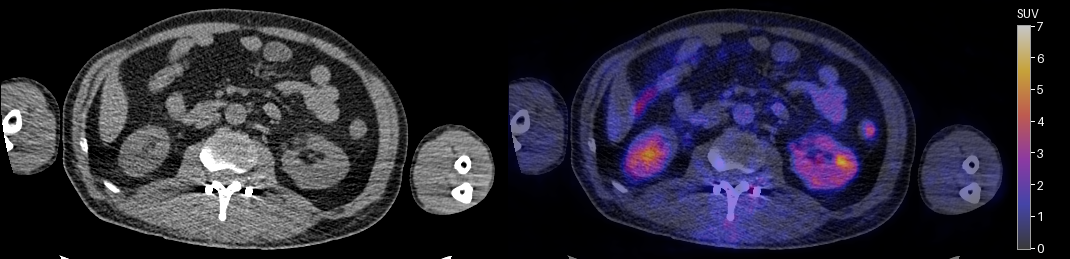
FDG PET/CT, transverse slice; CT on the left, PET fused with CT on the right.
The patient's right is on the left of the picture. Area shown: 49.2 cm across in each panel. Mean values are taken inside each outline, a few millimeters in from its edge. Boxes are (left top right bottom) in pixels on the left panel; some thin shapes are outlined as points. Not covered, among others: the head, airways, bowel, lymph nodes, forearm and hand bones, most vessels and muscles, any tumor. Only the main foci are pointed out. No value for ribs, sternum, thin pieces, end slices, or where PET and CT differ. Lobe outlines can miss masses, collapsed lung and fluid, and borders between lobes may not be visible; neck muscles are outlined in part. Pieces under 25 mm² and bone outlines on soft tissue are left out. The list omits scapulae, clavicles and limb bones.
The slice passes through the abdomen.
Left kidney (281 134 348 188): SUVmean 3.0. The right kidney is at (118 126 168 176), SUVmean 2.9. Liver: (98 68 126 142). The aorta is at (224 103 247 124), SUVmean 1.6. The inferior vena cava is at (195 112 219 127). Left deep back muscles (231 197 307 237): SUVmean 0.9. Right deep back muscles, (129 194 217 233), SUVmean 0.8. The left psoas is at (257 146 273 179), SUVmean 0.4. Right psoas, (178 145 199 181), SUVmean 0.8. Vertebra: (199 151 240 172) and outline 213,182 217,182 226,190 233,183 240,185 240,189 229,196 223,219 219,219 221,205 218,191 210,186. The right ribs are at (81 138 86 151) and (104 182 117 191).
On PET there is increased uptake at (328 156 343 167), in or next to the left kidney (peak SUV 5.8 in this picture). Increased uptake in or close to the right kidney lies at (132 147 150 162); peak SUV 5.3 in this picture.